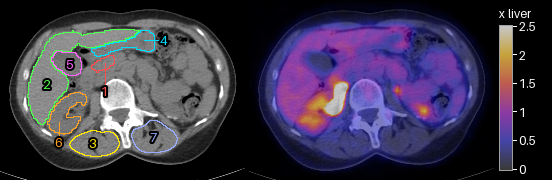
FDG PET/CT, transverse slice; left: CT; right: fused PET/CT.
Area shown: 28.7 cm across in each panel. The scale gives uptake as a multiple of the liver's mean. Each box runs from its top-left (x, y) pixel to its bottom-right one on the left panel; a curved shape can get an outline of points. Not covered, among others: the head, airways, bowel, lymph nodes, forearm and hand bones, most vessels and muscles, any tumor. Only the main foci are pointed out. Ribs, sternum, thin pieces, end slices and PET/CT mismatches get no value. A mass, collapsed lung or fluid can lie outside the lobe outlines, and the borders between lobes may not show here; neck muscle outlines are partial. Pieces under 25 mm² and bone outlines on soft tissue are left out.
Abdominal level.
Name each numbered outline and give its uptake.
1: pancreas
2: liver, mean uptake on this slice 1.0 times the whole liver's mean
3: right deep back muscles, mean uptake 0.3 times the liver's
4: stomach, mean uptake 0.6 times the liver's
5: gallbladder, mean uptake 0.3 times the liver's
6: right kidney, mean uptake 1.6 times the liver's
7: left deep back muscles, mean uptake 0.2 times the liver's
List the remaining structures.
Left kidney: (163, 105) to (181, 118)
Spleen: (201, 85) to (215, 114)
Aorta: (119, 64) to (134, 78)
Inferior vena cava: (96, 75) to (105, 83)
Left psoas: (136, 89) to (149, 107)
Right psoas: (90, 94) to (98, 115)
Vertebrae (parts of two levels): (100, 79) to (156, 129) and (108, 119) to (135, 147); mean uptake 0.7 times the liver's
Right ribs: (23, 71) to (27, 79) and (23, 98) to (26, 110)
Left ribs: (217, 64) to (220, 70) and (220, 87) to (222, 96) and (196, 118) to (206, 124)
Increased uptake in or close to the right kidney lies at (72, 82) to (98, 114); peak above 2.5 times the liver's mean, the top of the scale.